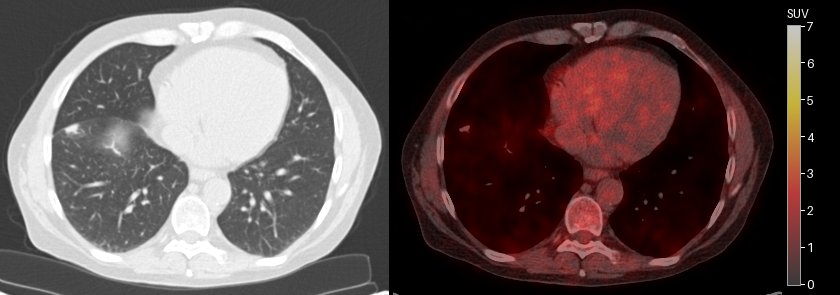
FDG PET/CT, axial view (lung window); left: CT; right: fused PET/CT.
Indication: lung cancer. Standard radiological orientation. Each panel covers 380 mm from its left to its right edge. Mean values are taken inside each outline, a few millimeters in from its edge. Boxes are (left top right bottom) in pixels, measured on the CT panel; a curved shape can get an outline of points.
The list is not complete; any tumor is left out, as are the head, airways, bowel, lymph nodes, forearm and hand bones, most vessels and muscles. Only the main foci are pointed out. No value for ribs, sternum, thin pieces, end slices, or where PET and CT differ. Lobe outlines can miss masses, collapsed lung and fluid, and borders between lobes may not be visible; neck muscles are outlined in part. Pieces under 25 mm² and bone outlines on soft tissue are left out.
Chest.
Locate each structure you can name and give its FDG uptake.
| Structure | Location | Uptake |
|---|---|---|
| left lower lobe | (216 140 334 256) | SUVmean 0.5 |
| right lower lobe | (52 120 188 252) | SUVmean 0.6 |
| right middle lobe | (53 42 175 133) | SUVmean 0.5 |
| left upper lobe | outline 255,37 279,45 317,77 331,108 334,122 332,144 315,139 293,139 266,149 276,138 289,112 292,83 284,60 268,45 255,41 | SUVmean 0.5 |
| myocardium | outline 264,62 277,65 288,74 291,83 288,112 282,126 266,146 245,158 233,158 230,154 245,148 272,126 283,104 283,77 275,70 263,70 253,75 234,101 212,120 208,132 204,129 204,114 239,74 | SUVmean 1.4 |
| left atrium | (195 133 229 162) | SUVmean 1.3 |
| right atrium | (158 88 198 146) | SUVmean 1.8 |
| left ventricle | (209 71 283 153) | SUVmean 1.4 |
| right ventricle | (173 46 263 116) | SUVmean 2.0 |
| aorta | (203 177 231 207) | SUVmean 1.5 |
| inferior vena cava | (161 127 192 152) | - |
| left deep back muscles | (195 256 243 275) | SUVmean 1.0 |
| right deep back muscles | (136 253 185 272) | SUVmean 1.2 |
| sternum | (193 26 206 41) | - |
| vertebrae (parts of two levels) | (173 196 208 236) and (164 239 226 263) and (187 270 191 275) | SUVmean 1.9 |
| right ribs | (53 79 71 107) and (44 137 51 164) and (50 191 61 218) and (93 250 122 261) | - |
| left ribs | (290 47 314 69) and (335 111 342 139) and (332 157 340 182) and (313 200 329 229) and (256 257 285 264) | - |